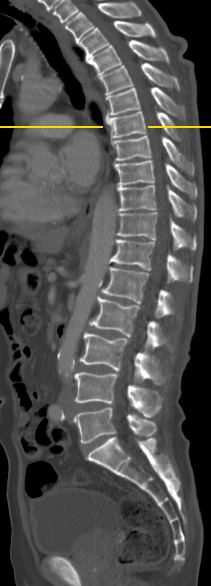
The yellow line on this side view shows where the following axial slice lies.
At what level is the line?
The slice is at T7.
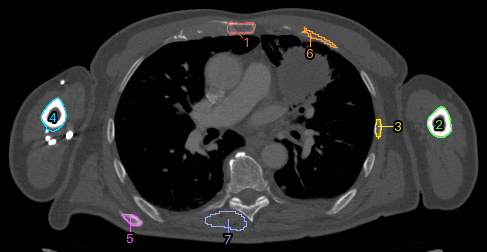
CT, axial slice, bone window.
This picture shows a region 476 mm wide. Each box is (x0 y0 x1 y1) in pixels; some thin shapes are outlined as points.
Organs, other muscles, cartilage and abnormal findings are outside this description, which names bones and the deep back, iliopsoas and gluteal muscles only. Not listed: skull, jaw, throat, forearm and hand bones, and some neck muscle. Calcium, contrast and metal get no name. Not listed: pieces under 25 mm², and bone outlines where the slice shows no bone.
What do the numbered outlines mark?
1: sternum
2: left humerus
3: left 5th rib
4: right humerus
5: right scapula
6: left 3rd rib
7: right deep back muscles
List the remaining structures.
T7 vertebra: (228 151 266 192) and (230 199 267 221)
Part of T8: (231 197 240 201)
Left 4th rib: (361 71 374 93)
Left 6th rib: (364 153 374 175)
Left 7th rib: (328 188 355 213)
Left 8th rib: (266 185 290 204)
Right 3rd rib: (167 30 187 41)
Right 4th rib: (119 60 140 90)
Right 5th rib: (107 117 113 141)
Right 6th rib: (113 159 124 181)
Right 7th rib: (133 196 161 221)
Right 8th rib: (198 188 230 214)
Left deep back muscles: (256 208 298 227)